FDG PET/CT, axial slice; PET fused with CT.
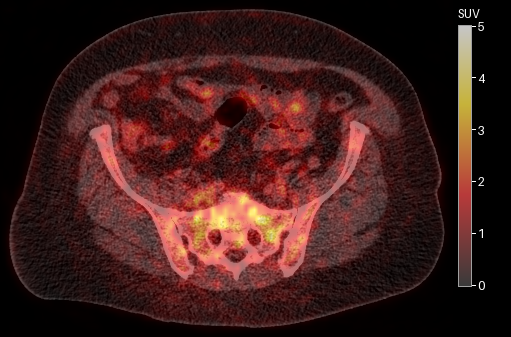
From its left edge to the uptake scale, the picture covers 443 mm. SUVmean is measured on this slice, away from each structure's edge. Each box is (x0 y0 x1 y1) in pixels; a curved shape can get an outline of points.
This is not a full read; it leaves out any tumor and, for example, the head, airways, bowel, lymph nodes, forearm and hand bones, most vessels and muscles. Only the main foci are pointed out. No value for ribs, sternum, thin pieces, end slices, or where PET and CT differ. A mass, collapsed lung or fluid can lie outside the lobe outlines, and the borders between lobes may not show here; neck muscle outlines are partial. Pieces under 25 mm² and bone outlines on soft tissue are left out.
The slice passes through the pelvis.
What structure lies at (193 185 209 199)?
Right iliac vein.
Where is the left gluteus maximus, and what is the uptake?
At (311 232 375 265); mean SUV 0.6.
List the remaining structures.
Right paraspinal muscles: (197 266 232 288); mean SUV 1.0
Left iliac bone: outline 353,120 367,129 355,167 316,209 301,264 292,274 285,276 279,258 283,254 283,242 296,220 297,209 324,194 342,173 350,144 350,121; mean SUV 1.8
Left iliac artery: (307 158 318 168)
Left gluteus medius: (311 143 384 248); mean SUV 0.6
Left iliac vein: (270 183 285 201); mean SUV 1.5
Sacrum: (170 192 296 286); mean SUV 2.5
Right iliac bone: outline 106,123 110,126 116,162 128,185 146,200 172,209 170,219 181,238 185,256 193,266 192,273 187,276 180,276 171,267 148,209 129,196 106,167 97,141 89,134 91,129; mean SUV 1.8
Left paraspinal muscles: (243 265 276 287); mean SUV 0.9
Right iliac artery: (184 194 191 200)
Right iliopsoas muscle: (119 157 185 205); mean SUV 0.9
Right gluteus medius: (77 161 161 253); mean SUV 0.7
Right gluteus maximus: outline 93,231 112,235 140,254 153,258 165,266 167,274 157,276 105,250 94,241; mean SUV 0.7
Left iliopsoas muscle: outline 343,132 347,135 347,156 341,173 329,187 310,199 304,202 294,199 290,181 294,177 312,180 324,172 336,154; mean SUV 0.9